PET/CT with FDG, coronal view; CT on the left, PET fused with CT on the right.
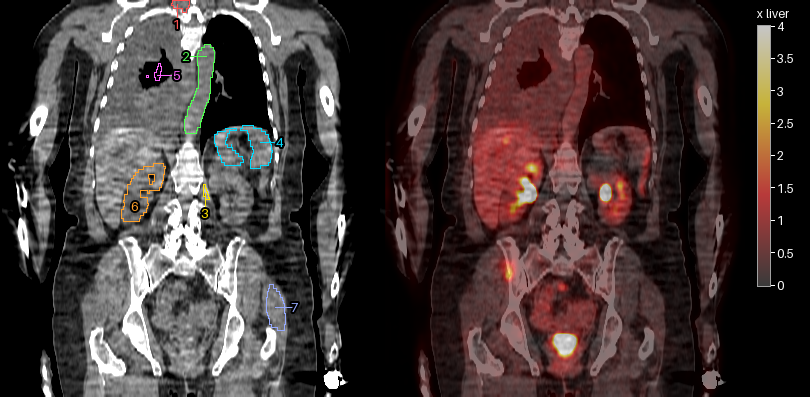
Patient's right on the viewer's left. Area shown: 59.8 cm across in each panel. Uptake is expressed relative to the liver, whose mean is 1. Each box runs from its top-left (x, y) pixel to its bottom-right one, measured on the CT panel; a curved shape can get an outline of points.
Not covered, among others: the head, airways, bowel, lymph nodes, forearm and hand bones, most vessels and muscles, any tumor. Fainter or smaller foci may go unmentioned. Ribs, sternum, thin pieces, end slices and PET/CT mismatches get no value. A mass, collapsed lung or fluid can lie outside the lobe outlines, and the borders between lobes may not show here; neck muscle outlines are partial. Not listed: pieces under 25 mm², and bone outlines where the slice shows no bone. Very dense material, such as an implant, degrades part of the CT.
The plane lies in the middle of the trunk.
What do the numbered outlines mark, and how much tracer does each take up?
1: right paraspinal muscles, about 0.3 x liver
2: aorta, about 0.7 x liver
3: left psoas muscle
4: spleen, about 0.5 x liver
5: upper lobe of the right lung
6: right kidney, about 1.6 x liver
7: left gluteus maximus, about 0.3 x liver
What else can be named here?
Left kidney: (209, 166) to (253, 224); about 1.0 x liver
Liver: (95, 128) to (161, 227); mean uptake on this slice 1.1 times the whole liver's mean
Lower lobe of the left lung: (201, 72) to (271, 152); about 0.2 x liver
Upper lobe of the left lung: (203, 16) to (261, 77); about 0.2 x liver
Left paraspinal muscles: (198, 0) to (213, 12); about 0.4 x liver
Right gluteus maximus: (83, 294) to (95, 327)
Left gluteus medius: (238, 247) to (265, 315); about 0.2 x liver
Right gluteus medius: (93, 244) to (125, 324); about 0.3 x liver
Right gluteus minimus: (120, 297) to (128, 318)
Right psoas muscle: (160, 178) to (170, 202)
Left iliac bone, acetabulum and ischium: outline (235, 238) (243, 238) (245, 241) (239, 250) (235, 266) (235, 308) (243, 319) (243, 333) (239, 338) (235, 355) (231, 355) (230, 358) (226, 359) (218, 374) (212, 374) (212, 366) (220, 358) (223, 349) (225, 328) (231, 308) (229, 300) (222, 293) (217, 293) (218, 281) (226, 262) (229, 244); about 0.4 x liver
Right iliac bone, acetabulum and ischium: outline (123, 238) (134, 238) (140, 250) (140, 262) (142, 263) (149, 288) (142, 297) (140, 312) (145, 325) (151, 358) (155, 359) (156, 363) (159, 363) (160, 374) (154, 374) (150, 359) (134, 346) (123, 330) (123, 319) (130, 308) (131, 302) (131, 272) (126, 253) (119, 243); about 0.5 x liver outside the focus
Sacrum: (142, 244) to (224, 290); about 0.5 x liver
Left femur: (261, 328) to (276, 362)
Right femur: (90, 328) to (124, 383); about 0.3 x liver
Left humerus: (320, 88) to (333, 115); about 0.2 x liver
Right humerus: (30, 106) to (47, 137); about 0.3 x liver
Left scapula: outline (259, 0) (266, 0) (262, 15) (270, 22) (273, 37) (279, 38) (279, 43) (276, 46) (273, 46) (270, 28) (263, 16) (256, 12) (255, 8) (237, 8) (236, 5) (236, 3) (247, 3) (248, 6) (256, 6)
Right scapula: outline (118, 0) (126, 0) (127, 3) (137, 3) (138, 0) (146, 0) (146, 2) (141, 8) (138, 8) (137, 5) (136, 8) (127, 8) (126, 12) (116, 19) (112, 25) (111, 37) (108, 43) (107, 40) (102, 40) (102, 34) (103, 31) (111, 30) (113, 19) (122, 12) (122, 6) (119, 5)
Vertebrae (parts of 11 levels): (191, 0) to (195, 2) and (188, 6) to (200, 15) and (173, 9) to (189, 21) and (198, 9) to (212, 21) and (182, 28) to (201, 46) and (182, 44) to (197, 55) and (179, 141) to (195, 152) and (173, 153) to (201, 174) and (173, 178) to (202, 193) and (164, 200) to (181, 224) and (189, 200) to (205, 227) and outline (171, 213) (173, 213) (172, 224) (174, 225) (174, 227) (178, 228) (179, 225) (182, 225) (183, 228) (184, 225) (187, 225) (188, 228) (191, 228) (193, 234) (197, 234) (196, 243) (190, 243) (186, 233) (178, 233) (173, 243) (171, 243) (169, 234) (174, 230) (173, 225) (168, 224) (167, 227) (165, 227) (165, 225) (168, 224) (168, 219) and (194, 216) to (200, 233) and (152, 219) to (155, 224) and (164, 234) to (180, 249) and (186, 234) to (201, 252); about 0.6 x liver
Right ribs: (141, 9) to (171, 18) and (181, 25) to (183, 30) and (125, 28) to (131, 37) and (117, 44) to (123, 52) and (111, 59) to (116, 71) and (108, 78) to (112, 87) and (100, 97) to (105, 108) and (94, 119) to (98, 130) and (90, 147) to (93, 155)
Left ribs: (209, 9) to (227, 18) and (233, 13) to (250, 27) and (255, 38) to (260, 46) and (259, 53) to (264, 65) and (263, 72) to (268, 83) and (267, 91) to (271, 102) and (268, 109) to (272, 121) and (274, 128) to (276, 140) and (275, 153) to (278, 162) and (271, 181) to (274, 187)
On PET there is increased uptake at (222, 184) to (232, 202), (239, 181) to (244, 190) and (243, 194) to (245, 196), in or next to the left kidney (highest among them: peak above the display maximum of 4 x liver). On PET there is increased uptake at (132, 175) to (159, 212) and (148, 163) to (159, 174), in or next to the right kidney (highest among them: peak above the display maximum of 4 x liver).
There is a focus of increased uptake at the edge of the right iliac bone (up to 2.7 x liver), at (128, 269) to (133, 277).
Further areas of uptake in the abdomen or pelvis: (174, 334) to (199, 355); peak above the display maximum of 4 x liver.